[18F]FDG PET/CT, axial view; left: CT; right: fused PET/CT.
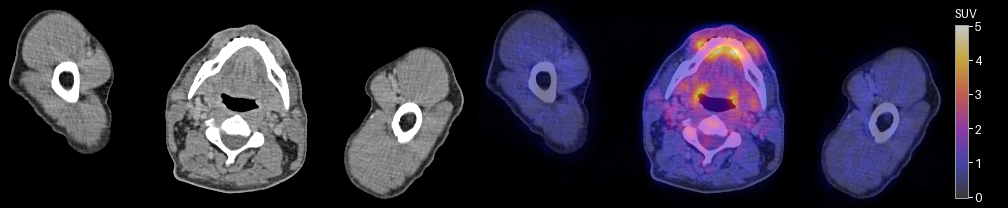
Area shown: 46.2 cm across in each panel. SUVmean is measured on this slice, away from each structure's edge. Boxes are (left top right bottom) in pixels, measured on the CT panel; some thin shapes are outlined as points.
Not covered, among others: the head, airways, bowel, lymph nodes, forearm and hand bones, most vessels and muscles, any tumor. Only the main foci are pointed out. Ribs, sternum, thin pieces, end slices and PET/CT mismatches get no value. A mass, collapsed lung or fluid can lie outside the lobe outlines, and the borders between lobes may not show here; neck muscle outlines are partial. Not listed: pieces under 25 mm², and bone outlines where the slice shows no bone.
Level of the middle cervical spine.
Outlined structures:
- Left humerus: (392 102 421 143); SUVmean 0.5
- Right humerus: (52 61 79 103); SUVmean 0.5
- Cervical vertebrae (parts of two levels): (223 116 248 134) and outline 209,119 212,119 212,126 217,128 218,137 229,150 238,150 250,138 262,138 262,144 246,147 227,163 227,153 207,137 209,125 206,121 and (252 133 262 137); SUVmean 2.3
A focus of increased uptake lies at the level of the middle of the neck, over 4 cm in front of the spine, at (230 44 266 60); peak SUV 4.9 in this picture. There is a focus of increased uptake at the level of the middle of the neck, over 4 cm in front of the spine (peak SUV 4.3 in this picture), at (219 40 228 48). There is a focus of increased uptake at the level of the middle of the neck, right of the midline, in front of the spine (peak SUV 4.2 in this picture), at (216 85 229 101). A focus of increased uptake lies at the level of the middle of the neck, left of the midline, in front of the spine, at (252 93 259 103); peak SUV 4.0 in this picture. There is a focus of increased uptake at the level of the middle of the neck, over 4 cm in front of the spine, left of the midline (peak SUV 3.5 in this picture), at (269 42 277 49).